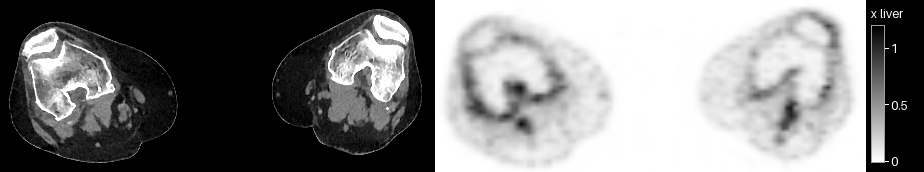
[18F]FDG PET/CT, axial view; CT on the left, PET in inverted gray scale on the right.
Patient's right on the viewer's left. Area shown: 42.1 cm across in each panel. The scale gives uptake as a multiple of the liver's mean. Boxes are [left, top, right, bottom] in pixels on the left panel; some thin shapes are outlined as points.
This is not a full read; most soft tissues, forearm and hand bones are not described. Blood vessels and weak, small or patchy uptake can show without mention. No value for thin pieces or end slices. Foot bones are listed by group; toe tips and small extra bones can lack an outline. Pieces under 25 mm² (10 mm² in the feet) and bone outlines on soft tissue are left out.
Level of the knees.
Outlined structures:
Left femur: [329, 30, 405, 102]; mean uptake 0.2 times the liver's
Right femur: [29, 43, 114, 120]; mean uptake 0.1 times the liver's away from the foci
Left patella: [373, 15, 408, 43]; mean uptake 0.4 times the liver's
Right patella: [23, 29, 58, 59]; mean uptake 0.2 times the liver's
Focal uptake at the edge of the right femur, at [75, 84, 89, 95]: peak uptake 1.1 times the liver's mean. Focal uptake in the right knee region, next to the right femur, at [97, 95, 106, 101]: peak uptake 1.0 times the liver's mean. A focus of increased uptake lies in the right knee region, next to the right femur, at [67, 114, 76, 118]; peak uptake 1.0 times the liver's mean. There is a focus of increased uptake at the edge of the right femur (peak uptake 0.9 times the liver's mean), at [36, 99, 50, 113]. Blood vessels and other physiologic uptake can look like this, as can disease.